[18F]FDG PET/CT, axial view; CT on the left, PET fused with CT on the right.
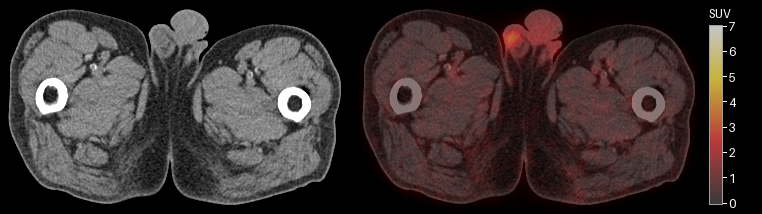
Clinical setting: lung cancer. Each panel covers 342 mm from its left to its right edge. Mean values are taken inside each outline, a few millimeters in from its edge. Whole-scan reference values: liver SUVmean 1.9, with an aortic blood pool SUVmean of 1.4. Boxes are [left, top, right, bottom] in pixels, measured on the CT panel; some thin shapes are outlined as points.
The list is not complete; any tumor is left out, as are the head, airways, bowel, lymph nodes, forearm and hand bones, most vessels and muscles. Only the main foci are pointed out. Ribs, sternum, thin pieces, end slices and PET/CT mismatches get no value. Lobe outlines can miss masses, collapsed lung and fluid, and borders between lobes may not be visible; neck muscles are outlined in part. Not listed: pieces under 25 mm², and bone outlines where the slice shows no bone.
Level of the upper thighs, below the pelvic bones.
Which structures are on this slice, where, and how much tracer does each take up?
Structures:
Left gluteus maximus: [239, 131, 313, 188]; SUVmean 0.4
Right gluteus maximus: [31, 126, 109, 190]; SUVmean 0.5
Left femur: [278, 87, 310, 121]; SUVmean 0.5
Right femur: [35, 78, 67, 113]; SUVmean 0.4